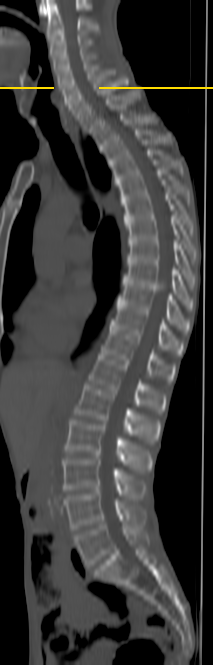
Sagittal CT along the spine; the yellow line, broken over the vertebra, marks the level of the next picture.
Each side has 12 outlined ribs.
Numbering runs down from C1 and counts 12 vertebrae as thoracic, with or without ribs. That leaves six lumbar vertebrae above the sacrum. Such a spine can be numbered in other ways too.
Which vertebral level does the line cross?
The line runs through the body of C6.
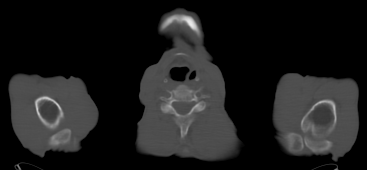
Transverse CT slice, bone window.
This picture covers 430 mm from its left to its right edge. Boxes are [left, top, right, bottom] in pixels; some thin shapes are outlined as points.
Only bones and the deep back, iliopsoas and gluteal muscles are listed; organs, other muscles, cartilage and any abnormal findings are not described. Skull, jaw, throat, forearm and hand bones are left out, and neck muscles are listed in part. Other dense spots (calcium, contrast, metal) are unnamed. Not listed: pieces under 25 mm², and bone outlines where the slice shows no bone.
Labeled structures:
Part of C5: [177, 85, 185, 89]
C6: [160, 89, 201, 105] and [165, 109, 175, 113] and [200, 95, 208, 97]
Part of C7: outline 201,101 206,104 205,107 201,110 197,109 191,114 193,119 185,135 181,137 180,127 175,121 174,113 186,115 and [161, 105, 172, 111]
Left clavicle: [288, 133, 303, 149]
Left humerus: [301, 99, 336, 138]
Right humerus: [35, 95, 63, 130]
Left scapula: [303, 133, 331, 150]
Right scapula: [49, 129, 70, 145]
Left paraspinal muscles (part): [191, 123, 207, 144]
Right paraspinal muscles (part): [156, 120, 175, 143]